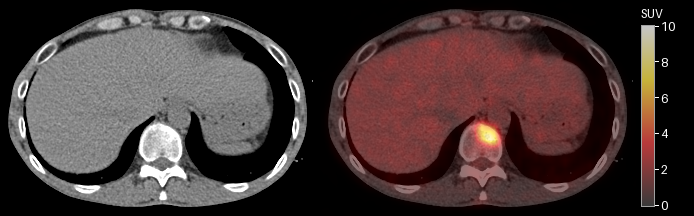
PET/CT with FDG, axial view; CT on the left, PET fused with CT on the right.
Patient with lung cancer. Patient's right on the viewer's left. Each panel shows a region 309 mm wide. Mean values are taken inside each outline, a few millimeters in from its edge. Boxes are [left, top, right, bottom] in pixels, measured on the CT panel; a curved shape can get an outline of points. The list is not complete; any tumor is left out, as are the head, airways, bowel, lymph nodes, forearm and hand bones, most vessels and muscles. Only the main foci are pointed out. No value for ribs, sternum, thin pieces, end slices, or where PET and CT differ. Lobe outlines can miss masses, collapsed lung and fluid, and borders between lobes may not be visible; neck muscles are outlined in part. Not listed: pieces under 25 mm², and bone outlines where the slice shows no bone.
Level of the lung bases and upper abdomen.
| Structure | Location | Uptake |
|---|---|---|
| liver | [26, 29, 259, 171] | SUVmean 1.8 |
| left lower lobe | outline 258,51 268,52 282,67 293,98 293,122 288,142 276,163 260,176 240,182 214,179 198,168 187,151 186,137 192,114 199,121 206,146 217,154 242,155 257,149 266,139 274,114 271,81 256,63 244,59 244,55 | SUVmean 0.6, well below the liver |
| right lower lobe | outline 152,117 140,132 136,150 125,171 106,182 87,185 61,179 40,162 29,142 29,138 39,156 55,169 72,174 91,174 113,163 127,137 | - |
| left upper lobe | [226, 27, 265, 53] | - |
| spleen | [224, 143, 246, 150] | - |
| stomach | [200, 87, 268, 142] | SUVmean 1.6, similar to the liver |
| aorta | [167, 107, 191, 128] | - |
| left deep back muscles | [167, 180, 220, 203] | SUVmean 0.6 |
| right deep back muscles | [107, 180, 157, 200] | SUVmean 0.7 |
| vertebrae (parts of two levels) | [139, 125, 181, 162] and [139, 166, 186, 185] and [159, 191, 166, 199] | SUVmean 1.4 outside the focus |
| right ribs | [37, 46, 46, 62] and [18, 81, 26, 99] and [20, 118, 25, 137] and [30, 155, 45, 173] and [77, 186, 99, 193] | - |
| left ribs | [269, 47, 286, 65] and [289, 80, 299, 100] and [292, 118, 297, 139] and [266, 155, 285, 179] and [224, 183, 246, 191] | - |
There is a focus of increased uptake in the spine (peak SUV 8.8 in this picture), at [156, 123, 181, 145].